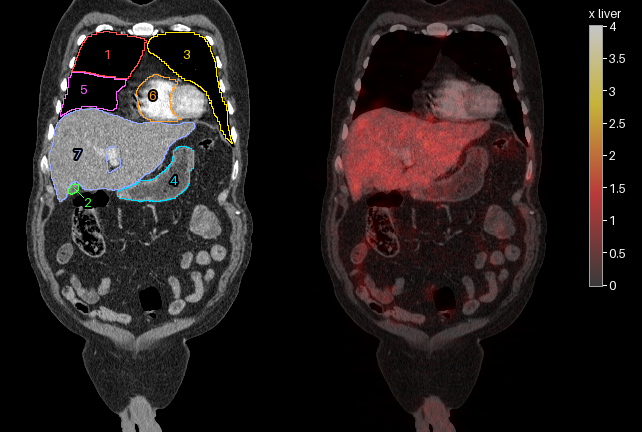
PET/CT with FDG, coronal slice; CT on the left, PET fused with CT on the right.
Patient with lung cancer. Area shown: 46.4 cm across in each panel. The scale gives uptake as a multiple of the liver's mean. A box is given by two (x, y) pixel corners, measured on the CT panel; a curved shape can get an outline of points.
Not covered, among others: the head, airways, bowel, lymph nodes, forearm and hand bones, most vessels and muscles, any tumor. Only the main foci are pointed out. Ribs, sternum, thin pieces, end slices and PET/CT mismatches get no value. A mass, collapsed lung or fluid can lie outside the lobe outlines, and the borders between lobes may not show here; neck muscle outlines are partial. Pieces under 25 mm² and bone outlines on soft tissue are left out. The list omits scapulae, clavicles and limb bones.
The plane lies in the front part of the trunk.
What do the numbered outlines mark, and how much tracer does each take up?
1: right upper lobe, mean uptake 0.1 times the liver's
2: gallbladder
3: left upper lobe, mean uptake 0.1 times the liver's
4: stomach, mean uptake 0.4 times the liver's
5: right middle lobe, mean uptake 0.1 times the liver's
6: right ventricle, mean uptake 0.4 times the liver's
7: liver, here 1.0 times the whole liver's mean
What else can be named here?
Myocardium: (170, 82)-(207, 118); mean uptake 0.3 times the liver's
Left ventricle: (180, 89)-(201, 112); mean uptake 0.3 times the liver's
Portal and splenic vein: (106, 148)-(118, 164); mean uptake 0.8 times the liver's
Sternum: (132, 22)-(153, 34)
Right ribs: (96, 24)-(111, 31) and (78, 34)-(84, 44) and (70, 57)-(74, 67) and (61, 79)-(66, 90) and (56, 100)-(60, 112) and (49, 124)-(52, 138) and (41, 156)-(47, 168)
Left ribs: (173, 24)-(189, 30) and (205, 36)-(211, 44) and (215, 56)-(219, 66) and (219, 79)-(224, 91) and (227, 101)-(232, 113) and (231, 127)-(235, 142) and (232, 161)-(236, 178)